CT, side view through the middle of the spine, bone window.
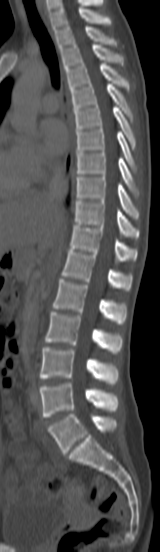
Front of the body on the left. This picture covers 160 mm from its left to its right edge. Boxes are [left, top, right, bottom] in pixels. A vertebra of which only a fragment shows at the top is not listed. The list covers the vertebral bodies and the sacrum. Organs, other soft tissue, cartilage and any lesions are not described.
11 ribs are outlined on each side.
Numbering runs down from C1 and counts 12 vertebrae as thoracic, with or without ribs. That leaves five lumbar vertebrae above the sacrum. Such a spine can be numbered in other ways too.
Vertebral bodies, top to bottom:
- C7: [47, 0, 60, 8] (only partly shown)
- T1: [50, 12, 65, 26]
- T2: [56, 28, 73, 44]
- T3: [60, 48, 80, 65]
- T4: [67, 67, 88, 87]
- T5: [72, 87, 96, 107]
- T6: [75, 108, 99, 128]
- T7: [78, 132, 102, 149]
- T8: [77, 153, 104, 173]
- T9: [77, 179, 104, 197]
- T10: [75, 204, 102, 224]
- T11: [72, 228, 100, 251]
- T12: [63, 254, 94, 278]
- L1: [55, 282, 87, 308]
- L2: [47, 313, 79, 341]
- L3: [41, 348, 73, 377]
- L4: [41, 384, 73, 414]
- L5: [50, 416, 84, 450]
- Sacrum and coccyx: [67, 435, 138, 542]